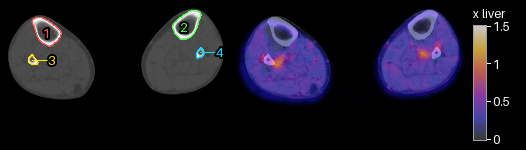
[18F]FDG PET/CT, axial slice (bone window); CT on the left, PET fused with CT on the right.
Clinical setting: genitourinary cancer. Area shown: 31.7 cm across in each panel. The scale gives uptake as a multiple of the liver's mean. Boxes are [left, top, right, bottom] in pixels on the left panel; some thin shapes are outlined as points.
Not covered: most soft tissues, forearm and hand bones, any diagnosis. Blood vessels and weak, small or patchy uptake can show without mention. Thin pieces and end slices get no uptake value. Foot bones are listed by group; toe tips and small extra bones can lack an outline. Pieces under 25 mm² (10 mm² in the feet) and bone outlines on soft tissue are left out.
Lower legs.
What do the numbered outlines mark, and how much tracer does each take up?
1: right tibia, about 0.2 x liver
2: left tibia, about 0.1 x liver
3: right fibula
4: left fibula